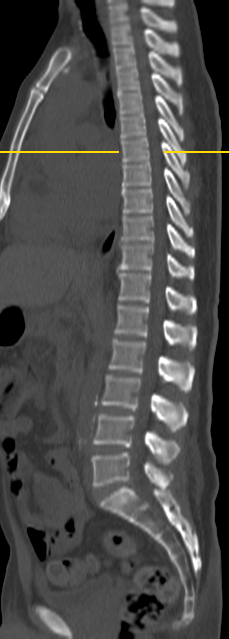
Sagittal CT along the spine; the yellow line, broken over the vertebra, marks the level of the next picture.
The slice is at T7.
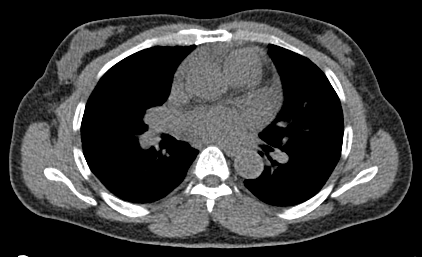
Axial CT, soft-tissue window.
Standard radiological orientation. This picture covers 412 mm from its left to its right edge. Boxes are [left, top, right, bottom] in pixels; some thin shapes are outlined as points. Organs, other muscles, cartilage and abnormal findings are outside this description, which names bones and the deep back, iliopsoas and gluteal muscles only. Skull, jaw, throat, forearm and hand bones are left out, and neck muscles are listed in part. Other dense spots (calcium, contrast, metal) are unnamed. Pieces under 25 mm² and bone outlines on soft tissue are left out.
Anatomy:
- Part of T6: [208, 200, 213, 210]
- T7 vertebra: [196, 147, 228, 179] and [191, 184, 230, 197]
- Left 4th rib: [273, 37, 302, 54]
- Left 5th rib: [326, 70, 344, 100]
- Left 6th rib: [342, 127, 352, 157]
- Left 7th rib: outline 325,189 330,189 329,193 307,213 290,219 279,216
- Right 4th rib: [97, 40, 148, 77]
- Right 5th rib: [74, 104, 84, 129]
- Right 6th rib: [74, 149, 90, 179]
- Right 7th rib: [105, 194, 148, 216]
- Sternum: [194, 29, 227, 43]
- Left scapula: outline 372,167 376,168 376,172 369,180 357,183 338,195 333,195 335,191 350,182 361,171
- Right scapula: outline 48,168 58,170 80,194 90,197 95,203 89,203 79,197 64,182 48,178 44,172
- Left deep back muscles: [216, 198, 258, 226]
- Right deep back muscles: [168, 197, 205, 226]